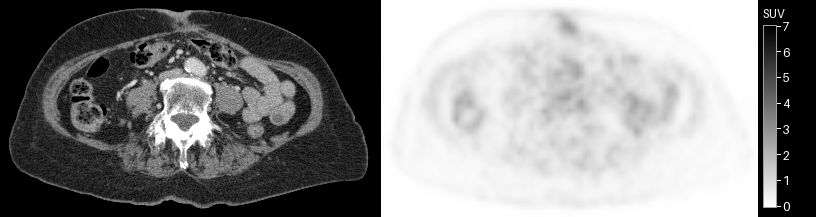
FDG PET/CT, axial view; CT on the left, PET in inverted gray scale on the right.
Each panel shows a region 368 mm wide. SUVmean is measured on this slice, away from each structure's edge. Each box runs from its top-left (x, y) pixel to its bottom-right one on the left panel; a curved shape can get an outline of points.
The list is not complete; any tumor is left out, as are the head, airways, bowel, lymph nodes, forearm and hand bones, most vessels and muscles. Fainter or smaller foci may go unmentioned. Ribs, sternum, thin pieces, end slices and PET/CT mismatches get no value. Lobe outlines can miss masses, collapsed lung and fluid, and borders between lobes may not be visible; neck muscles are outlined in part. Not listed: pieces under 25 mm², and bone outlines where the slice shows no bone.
Abdominal level.
[{"structure": "aorta", "location": "(186, 59) to (198, 64)"}, {"structure": "left common iliac artery", "location": "(196, 64) to (205, 75)"}, {"structure": "inferior vena cava", "location": "(163, 68) to (181, 77)"}, {"structure": "left deep back muscles", "location": "(191, 141) to (253, 178)", "uptake": "SUVmean 0.9"}, {"structure": "right deep back muscles", "location": "(119, 138) to (176, 175)", "uptake": "SUVmean 0.8"}, {"structure": "left psoas", "location": "(216, 84) to (241, 112)", "uptake": "SUVmean 1.1"}, {"structure": "right psoas", "location": "(128, 81) to (156, 114)", "uptake": "SUVmean 1.0"}, {"structure": "vertebra", "location": "(148, 78) to (219, 167)", "uptake": "SUVmean 1.6"}]